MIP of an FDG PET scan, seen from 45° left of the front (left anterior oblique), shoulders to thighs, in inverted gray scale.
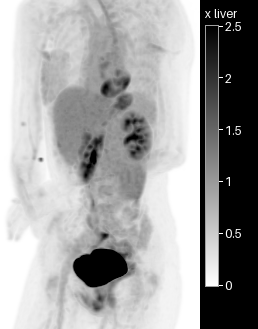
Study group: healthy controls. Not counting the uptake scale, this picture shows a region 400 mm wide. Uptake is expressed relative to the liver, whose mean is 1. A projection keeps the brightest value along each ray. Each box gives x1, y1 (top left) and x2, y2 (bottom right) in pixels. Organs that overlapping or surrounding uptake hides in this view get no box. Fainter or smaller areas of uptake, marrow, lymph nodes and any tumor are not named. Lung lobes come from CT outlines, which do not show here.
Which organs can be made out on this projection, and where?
[{"structure": "heart", "location": "x1=78 y1=52 x2=129 y2=103", "uptake": "peak above 2.5 times the liver's mean, the top of the scale"}, {"structure": "liver", "location": "x1=49 y1=87 x2=112 y2=174", "uptake": "projected value about 1.1 x the liver's mean"}, {"structure": "spleen", "location": "x1=124 y1=90 x2=157 y2=129", "uptake": "projected value about 0.8 x the liver's mean"}, {"structure": "left kidney", "location": "x1=117 y1=110 x2=151 y2=166", "uptake": "peak above 2.5 times the liver's mean, the top of the scale"}, {"structure": "right kidney", "location": "x1=75 y1=132 x2=106 y2=191", "uptake": "peak above 2.5 times the liver's mean, the top of the scale"}, {"structure": "urinary bladder", "location": "x1=72 y1=248 x2=129 y2=288", "uptake": "peak above 2.5 times the liver's mean, the top of the scale"}]
Further areas of uptake project over the abdomen or pelvis at x1=79 y1=253 x2=108 y2=267; peak above 2.5 times the liver's mean, the top of the scale.